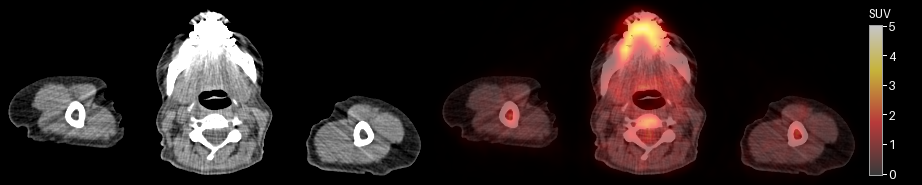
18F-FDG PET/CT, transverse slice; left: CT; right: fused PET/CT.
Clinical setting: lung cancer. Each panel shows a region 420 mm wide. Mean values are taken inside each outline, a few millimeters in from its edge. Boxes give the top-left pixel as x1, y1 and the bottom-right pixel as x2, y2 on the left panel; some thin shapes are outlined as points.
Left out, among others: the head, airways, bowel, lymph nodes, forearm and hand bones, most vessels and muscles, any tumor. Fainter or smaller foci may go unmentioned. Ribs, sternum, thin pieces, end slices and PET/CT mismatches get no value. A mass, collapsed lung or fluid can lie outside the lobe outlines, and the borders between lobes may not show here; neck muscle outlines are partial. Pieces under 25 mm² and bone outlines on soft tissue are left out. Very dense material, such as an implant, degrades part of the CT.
Level of the middle cervical spine.
[{"structure": "left humerus", "location": "x1=354 y1=121 x2=373 y2=146", "uptake": "SUVmean 1.5"}, {"structure": "right humerus", "location": "x1=65 y1=101 x2=84 y2=127", "uptake": "SUVmean 1.5"}, {"structure": "cervical vertebra", "location": "outline 215,114 228,120 228,126 204,128 201,130 202,137 212,146 223,143 235,129 240,137 224,143 209,159 207,157 212,150 190,137 195,129 190,124 193,123 192,117 201,120 and x1=230 y1=117 x2=240 y2=125", "uptake": "SUVmean 2.4"}]
There is a focus of increased uptake at the level of the middle of the neck, over 4 cm in front of the spine, near the midline (peak SUV 4.1 in this picture), at x1=186 y1=20 x2=227 y2=57.